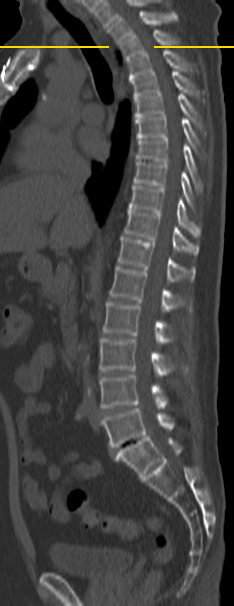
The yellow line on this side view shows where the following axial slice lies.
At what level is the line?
The line runs through the body of T3.
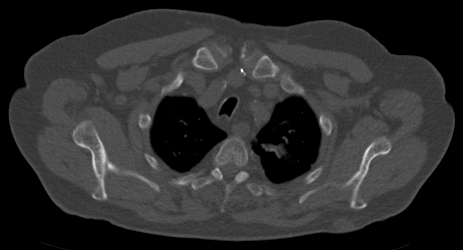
CT, axial slice, bone window.
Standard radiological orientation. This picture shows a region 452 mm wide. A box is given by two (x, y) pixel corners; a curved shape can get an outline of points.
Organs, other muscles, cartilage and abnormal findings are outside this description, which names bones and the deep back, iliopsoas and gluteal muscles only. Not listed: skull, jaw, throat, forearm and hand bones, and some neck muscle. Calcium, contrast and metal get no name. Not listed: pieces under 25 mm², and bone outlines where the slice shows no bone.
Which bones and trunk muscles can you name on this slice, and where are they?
T3: (216, 137)-(247, 164) and (222, 184)-(235, 210) and (236, 176)-(247, 183). The part of T4 is at (191, 176)-(212, 189) and (247, 184)-(261, 195) and (211, 168)-(221, 178) and (236, 171)-(247, 178). Left rib 1 at (282, 77)-(304, 95). Left rib 2 at (319, 116)-(330, 135). Left rib 3: (305, 168)-(321, 183). Right rib 1 at (161, 73)-(183, 95). The right rib 2 is at (139, 114)-(150, 129). The right rib 3 is at (145, 154)-(156, 169). The right rib 4 is at (174, 175)-(196, 184). The sternum is at (241, 48)-(254, 61) and (215, 46)-(225, 55). The left clavicle is at (252, 55)-(281, 77). The right clavicle is at (189, 47)-(217, 69). The left scapula is at outline (383, 136) (391, 141) (391, 148) (370, 163) (358, 192) (364, 206) (350, 205) (351, 187) (334, 189) (325, 186) (301, 199) (309, 190) (326, 181) (335, 185) (344, 183) (358, 168) (367, 146). Right scapula at outline (82, 121) (93, 123) (109, 157) (120, 170) (135, 171) (157, 188) (129, 174) (108, 173) (104, 183) (106, 198) (95, 198) (92, 195) (96, 181) (91, 154) (77, 145) (72, 137) (75, 126). The left paraspinal muscles are at (231, 187)-(260, 210). Right paraspinal muscles at (190, 184)-(221, 209).